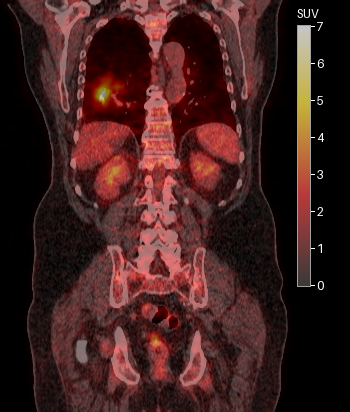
[18F]FDG PET/CT, coronal slice; fused image.
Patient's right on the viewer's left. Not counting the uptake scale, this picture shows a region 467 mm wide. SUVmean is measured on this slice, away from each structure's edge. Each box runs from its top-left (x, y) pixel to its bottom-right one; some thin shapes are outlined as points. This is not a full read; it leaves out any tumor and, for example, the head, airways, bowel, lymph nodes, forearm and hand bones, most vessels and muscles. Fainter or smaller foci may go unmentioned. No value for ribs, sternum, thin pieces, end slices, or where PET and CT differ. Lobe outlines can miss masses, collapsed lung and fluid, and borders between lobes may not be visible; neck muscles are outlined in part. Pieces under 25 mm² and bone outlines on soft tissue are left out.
The plane lies in the back part of the trunk.
The left kidney is at (190, 152) to (220, 190), SUVmean 2.6. Right kidney (94, 154) to (130, 199): SUVmean 2.7. Liver, (75, 122) to (128, 169), SUVmean 2.1. The left lower lobe is at (171, 52) to (234, 145), SUVmean 0.9. Right lower lobe outline (148, 60) (148, 80) (144, 84) (142, 95) (139, 96) (141, 119) (138, 121) (141, 125) (141, 130) (138, 141) (130, 124) (121, 123) (114, 119) (99, 119) (100, 116) (96, 115) (93, 109) (89, 111) (85, 108) (84, 94) (87, 89) (86, 86) (90, 84) (90, 104) (94, 110) (102, 112) (102, 109) (107, 109) (110, 105) (113, 105) (114, 110) (121, 109) (124, 105) (127, 110) (131, 109) (137, 104) (135, 98) (133, 100) (121, 100) (116, 96) (119, 94) (123, 94) (124, 97) (127, 95) (124, 88) (125, 86) (126, 90) (129, 87) (130, 73) (128, 73) (125, 83) (120, 78) (114, 80) (110, 73) (123, 67) (140, 66): SUVmean 0.9. The left upper lobe is at (165, 13) to (223, 81), SUVmean 0.5. Right upper lobe, (84, 19) to (150, 87), SUVmean 0.6. Spleen, (196, 124) to (239, 162), SUVmean 2.3. The aorta is at (163, 43) to (186, 104), SUVmean 1.5. Left deep back muscles (174, 206) to (200, 250): SUVmean 0.9. The right deep back muscles are at (127, 240) to (133, 248). Left gluteus maximus (227, 296) to (264, 411): SUVmean 0.7. Right gluteus maximus, (53, 302) to (76, 349) and (71, 391) to (89, 411), SUVmean 0.8. The left gluteus medius is at (204, 251) to (236, 315), SUVmean 0.7. Right gluteus medius (68, 251) to (109, 306): SUVmean 0.8. The left hip bone is at (179, 330) to (205, 385), SUVmean 1.5. Left ilium (190, 247) to (207, 306): SUVmean 1.7. Right hip bone (112, 326) to (139, 385): SUVmean 1.5. Right ilium, (107, 245) to (125, 308), SUVmean 1.7. Sacrum (123, 262) to (191, 301): SUVmean 1.8. Right clavicle at (87, 0) to (98, 5). The right femur is at (76, 339) to (86, 362). Right humerus (45, 0) to (68, 14): SUVmean 0.5. Left scapula outline (211, 0) (240, 0) (242, 2) (237, 11) (237, 27) (243, 56) (246, 98) (241, 96) (244, 83) (243, 60) (235, 24) (223, 10) (214, 8): SUVmean 1.1. Right scapula outline (73, 0) (86, 0) (89, 12) (87, 16) (78, 18) (68, 32) (64, 67) (64, 85) (67, 94) (68, 111) (64, 111) (58, 85) (60, 78) (59, 56) (63, 44) (63, 36) (60, 33) (59, 24) (55, 20) (55, 15) (65, 11): SUVmean 1.2. Vertebrae (parts of 15 levels), (137, 0) to (146, 3) and (160, 0) to (166, 1) and (127, 0) to (146, 10) and (160, 0) to (181, 8) and (155, 13) to (160, 16) and (147, 15) to (153, 16) and (145, 15) to (166, 33) and (148, 32) to (163, 44) and (151, 45) to (159, 51) and (146, 92) to (165, 104) and (146, 105) to (168, 119) and (144, 120) to (172, 134) and (141, 137) to (175, 153) and (143, 155) to (173, 169) and (144, 174) to (151, 186) and (164, 176) to (175, 188) and (135, 189) to (177, 224) and (182, 197) to (187, 203) and (141, 210) to (146, 220) and (169, 210) to (175, 222) and (144, 221) to (172, 242) and (140, 230) to (176, 257) and outline (176, 245) (178, 245) (179, 247) (179, 261) (178, 259) (176, 259) (170, 265) (168, 265) (161, 257) (165, 257) (170, 260) (173, 257) (174, 251) (176, 250) and (130, 247) to (151, 263), SUVmean 2.2. Right ribs at (121, 2) to (125, 10) and (135, 15) to (142, 23) and (97, 21) to (105, 27) and (86, 36) to (90, 44) and (80, 51) to (84, 59) and (79, 64) to (84, 70) and (78, 75) to (83, 83) and (77, 90) to (83, 100) and (77, 109) to (81, 119) and (74, 131) to (77, 143) and (71, 157) to (75, 168) and (139, 163) to (143, 168) and (76, 185) to (79, 194). Left ribs at (167, 11) to (175, 20) and (201, 13) to (209, 20) and (214, 26) to (218, 33) and (220, 39) to (224, 48) and (223, 52) to (226, 61) and (226, 67) to (229, 76) and (227, 82) to (231, 93) and (231, 101) to (234, 111) and (237, 124) to (239, 136) and (240, 152) to (242, 160) and (174, 159) to (178, 168) and (237, 178) to (240, 186) and (219, 200) to (223, 205).
Increased uptake in or close to the right kidney lies at (112, 169) to (115, 173); peak SUV 4.3 in this picture.
Focal uptake in the right lung field, in or next to the right lower lobe, at (93, 79) to (120, 106): peak SUV 6.9 in this picture.